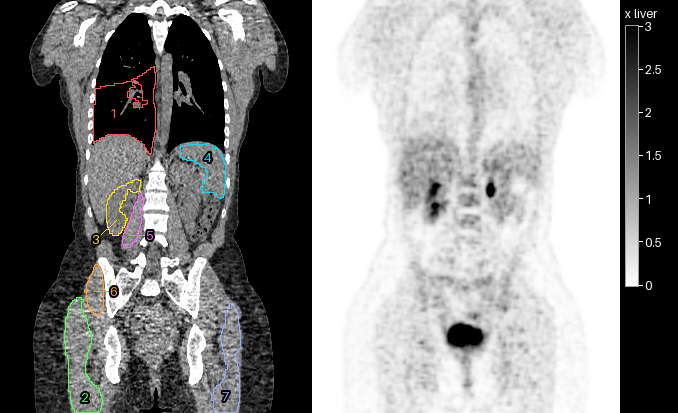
18F-FDG PET/CT, coronal view; CT on the left, PET in inverted gray scale on the right.
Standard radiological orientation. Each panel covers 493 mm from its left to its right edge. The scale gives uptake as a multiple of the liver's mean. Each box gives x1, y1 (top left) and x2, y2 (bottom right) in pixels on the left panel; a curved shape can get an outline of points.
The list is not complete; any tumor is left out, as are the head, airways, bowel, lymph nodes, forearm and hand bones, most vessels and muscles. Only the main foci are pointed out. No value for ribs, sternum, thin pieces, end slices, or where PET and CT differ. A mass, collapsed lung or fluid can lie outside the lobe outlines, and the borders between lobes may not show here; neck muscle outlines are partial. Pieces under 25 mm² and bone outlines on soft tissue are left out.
The plane lies in the middle of the trunk.
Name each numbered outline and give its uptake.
1: lower lobe of the right lung, about 0.4 x liver
2: right gluteus maximus, about 0.3 x liver
3: right kidney
4: spleen, about 0.7 x liver
5: right psoas muscle, about 0.4 x liver
6: right gluteus medius, about 0.3 x liver
7: left gluteus maximus, about 0.3 x liver
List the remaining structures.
Right adrenal: x1=138 y1=165 x2=144 y2=175
Left kidney: x1=170 y1=165 x2=199 y2=220
Liver: x1=88 y1=136 x2=145 y2=225; here 1.1 times the whole liver's mean
Lower lobe of the left lung: x1=168 y1=82 x2=224 y2=153 and x1=172 y1=70 x2=176 y2=90 and x1=183 y1=91 x2=187 y2=97; about 0.3 x liver
Upper lobe of the left lung: x1=165 y1=16 x2=221 y2=87; about 0.3 x liver
Upper lobe of the right lung: x1=95 y1=15 x2=154 y2=87; about 0.3 x liver
Stomach with its contents: x1=175 y1=148 x2=179 y2=157
Aorta: x1=159 y1=56 x2=173 y2=154; about 0.8 x liver
Pulmonary artery: x1=178 y1=72 x2=191 y2=90
Right paraspinal muscles: x1=144 y1=0 x2=151 y2=2
Left gluteus medius: x1=201 y1=267 x2=224 y2=329; about 0.3 x liver
Left psoas muscle: x1=167 y1=195 x2=187 y2=257; about 0.4 x liver
Left pelvic bone: x1=187 y1=325 x2=204 y2=384; about 0.7 x liver
Left iliac bone: x1=181 y1=258 x2=205 y2=317; about 0.9 x liver
Right iliac bone: x1=98 y1=258 x2=120 y2=317; about 0.8 x liver
Right pelvic bone: x1=104 y1=327 x2=120 y2=383; about 0.7 x liver
Sacrum: x1=115 y1=268 x2=141 y2=305 and x1=161 y1=269 x2=185 y2=305 and x1=141 y1=280 x2=158 y2=295; about 0.9 x liver
Left clavicle: x1=215 y1=0 x2=229 y2=5
Right clavicle: x1=86 y1=0 x2=94 y2=2
Left scapula: x1=219 y1=7 x2=243 y2=40 and x1=240 y1=0 x2=254 y2=3; about 0.6 x liver
Right scapula: x1=74 y1=18 x2=94 y2=46 and x1=61 y1=1 x2=75 y2=11; about 0.5 x liver
Vertebrae (parts of 10 levels): x1=150 y1=1 x2=168 y2=9 and x1=141 y1=4 x2=155 y2=14 and x1=164 y1=6 x2=180 y2=15 and x1=152 y1=22 x2=166 y2=36 and x1=154 y1=37 x2=165 y2=49 and x1=150 y1=158 x2=163 y2=169 and x1=145 y1=173 x2=165 y2=189 and x1=143 y1=193 x2=168 y2=210 and x1=144 y1=214 x2=166 y2=232 and x1=140 y1=234 x2=166 y2=247 and x1=131 y1=253 x2=144 y2=267 and x1=161 y1=256 x2=177 y2=266; about 1.1 x liver
Right ribs: x1=133 y1=6 x2=141 y2=12 and x1=148 y1=21 x2=151 y2=25 and x1=105 y1=29 x2=114 y2=39 and x1=97 y1=59 x2=100 y2=66 and x1=92 y1=79 x2=95 y2=87 and x1=90 y1=94 x2=94 y2=102 and x1=88 y1=108 x2=92 y2=116 and x1=88 y1=120 x2=92 y2=129 and x1=88 y1=133 x2=91 y2=143 and x1=86 y1=149 x2=88 y2=159 and x1=84 y1=176 x2=86 y2=182 and x1=87 y1=206 x2=90 y2=216
Left ribs: x1=180 y1=7 x2=188 y2=15 and x1=167 y1=21 x2=170 y2=25 and x1=201 y1=28 x2=210 y2=39 and x1=218 y1=60 x2=221 y2=68 and x1=222 y1=82 x2=226 y2=88 and x1=224 y1=100 x2=226 y2=107 and x1=225 y1=114 x2=228 y2=122 and x1=225 y1=126 x2=228 y2=135 and x1=224 y1=139 x2=228 y2=145 and x1=225 y1=154 x2=228 y2=163 and x1=227 y1=177 x2=228 y2=186 and x1=222 y1=209 x2=224 y2=216
On PET there is increased uptake at x1=174 y1=182 x2=182 y2=197, in or next to the left kidney (peak above the display maximum of 3 x liver). Increased uptake in or close to the right kidney lies at x1=116 y1=182 x2=128 y2=200 and x1=118 y1=201 x2=129 y2=216; highest among them: peak above the display maximum of 3 x liver.
Further areas of uptake in the abdomen or pelvis: x1=134 y1=322 x2=171 y2=348; peak above the display maximum of 3 x liver.